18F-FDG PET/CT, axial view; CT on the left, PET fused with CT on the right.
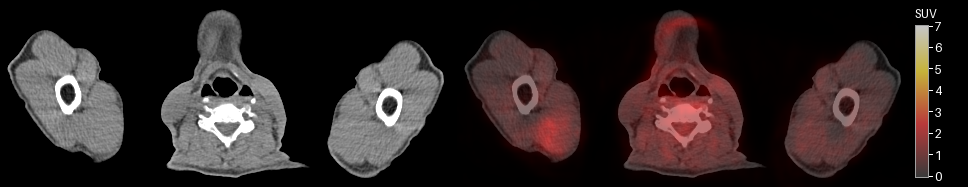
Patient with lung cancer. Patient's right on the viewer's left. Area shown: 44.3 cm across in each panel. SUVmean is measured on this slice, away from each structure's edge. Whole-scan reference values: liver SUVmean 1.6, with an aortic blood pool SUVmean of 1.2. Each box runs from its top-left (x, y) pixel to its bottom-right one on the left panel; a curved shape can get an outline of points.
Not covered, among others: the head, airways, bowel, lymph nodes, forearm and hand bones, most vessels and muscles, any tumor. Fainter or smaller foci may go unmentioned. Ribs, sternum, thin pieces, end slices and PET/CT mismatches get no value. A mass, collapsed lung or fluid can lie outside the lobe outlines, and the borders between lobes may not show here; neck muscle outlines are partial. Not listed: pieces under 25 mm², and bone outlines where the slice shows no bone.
The slice passes through the middle of the neck.
Left humerus (376, 87) to (401, 126): SUVmean 0.6. Right humerus, (55, 74) to (80, 114), SUVmean 0.5. The cervical vertebra is at (198, 105) to (255, 146), SUVmean 1.7.